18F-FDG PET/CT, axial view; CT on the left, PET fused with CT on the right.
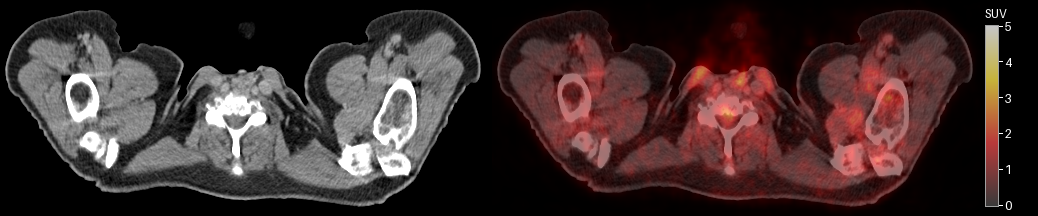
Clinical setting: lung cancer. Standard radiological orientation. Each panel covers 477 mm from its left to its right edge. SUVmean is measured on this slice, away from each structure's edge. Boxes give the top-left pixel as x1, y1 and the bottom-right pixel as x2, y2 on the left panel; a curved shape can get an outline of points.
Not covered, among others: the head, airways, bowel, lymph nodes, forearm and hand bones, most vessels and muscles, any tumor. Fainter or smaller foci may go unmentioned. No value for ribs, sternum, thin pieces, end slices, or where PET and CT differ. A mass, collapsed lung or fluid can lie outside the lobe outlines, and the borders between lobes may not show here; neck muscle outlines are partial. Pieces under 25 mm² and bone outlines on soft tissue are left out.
Level of the middle cervical spine.
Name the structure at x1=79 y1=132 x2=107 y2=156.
Right scapula, mean SUV 0.9.
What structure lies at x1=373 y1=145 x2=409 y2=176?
Left scapula, mean SUV 1.3.
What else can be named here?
Cervical vertebrae (parts of two levels): x1=206 y1=97 x2=261 y2=126 and outline 258,112 264,113 264,122 260,125 247,126 238,136 238,155 235,157 232,151 233,138 229,129 243,129 247,121; mean SUV 1.7
Right humerus: x1=66 y1=73 x2=98 y2=123; mean SUV 0.9
Left humerus: x1=373 y1=78 x2=416 y2=151; mean SUV 1.2
Right paraspinal muscles (part): x1=201 y1=134 x2=227 y2=161; mean SUV 0.8
Left clavicle: x1=338 y1=143 x2=371 y2=174; mean SUV 1.4
Left paraspinal muscles (part): x1=244 y1=134 x2=270 y2=166; mean SUV 1.0
Right clavicle: x1=106 y1=138 x2=118 y2=166